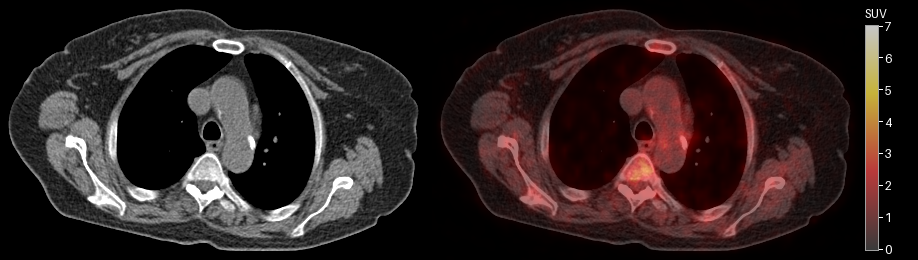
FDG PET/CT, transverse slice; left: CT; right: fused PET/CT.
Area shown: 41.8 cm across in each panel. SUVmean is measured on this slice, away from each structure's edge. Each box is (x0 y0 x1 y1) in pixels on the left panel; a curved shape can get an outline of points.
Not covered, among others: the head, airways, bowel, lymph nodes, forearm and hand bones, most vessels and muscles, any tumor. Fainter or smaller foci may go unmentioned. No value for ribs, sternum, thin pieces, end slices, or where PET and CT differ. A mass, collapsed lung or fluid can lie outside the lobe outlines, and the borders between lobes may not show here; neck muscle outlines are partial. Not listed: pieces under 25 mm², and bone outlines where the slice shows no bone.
Chest.
Left lower lobe at (251 201 283 208). Left upper lobe, (230 54 313 204), SUVmean about 0.5. The right upper lobe is at (117 46 229 188), SUVmean about 0.4. The aorta is at (211 78 253 173), SUVmean about 1.4. Left deep back muscles, (207 203 240 224), SUVmean about 1.1. The right deep back muscles are at (167 197 196 214), SUVmean about 1.0. The left scapula is at outline 338,177 350,178 352,185 349,188 338,188 331,195 326,206 305,222 302,233 295,234 295,229 324,205 333,187 333,182. Right scapula, outline 68,136 84,141 88,167 124,203 121,213 112,204 96,204 89,199 96,187 80,152 66,145, SUVmean about 1.7. Sternum at (213 39 243 53). Vertebrae (parts of two levels), (190 154 223 182) and (188 185 198 191) and (187 186 221 210) and (208 188 221 194) and (222 201 232 208), SUVmean about 2.7. Right ribs: (110 123 116 159) and (184 174 189 184) and (130 188 156 200). Left ribs at outline 290,63 306,84 320,117 321,147 315,167 316,134 313,114 304,89 288,70 and (222 178 248 210) and (267 205 296 220).